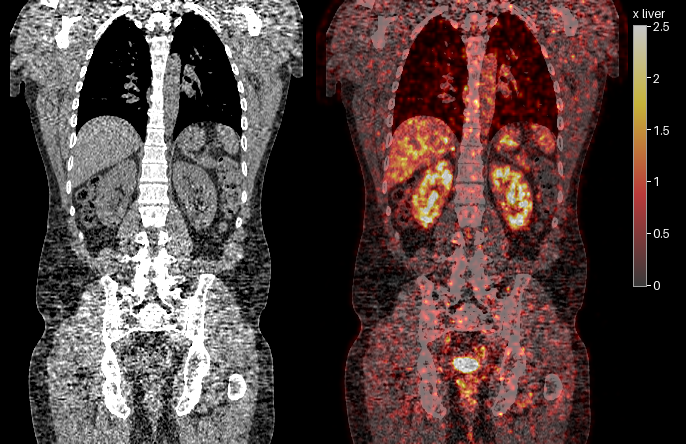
[18F]FDG PET/CT, coronal view; CT on the left, PET fused with CT on the right.
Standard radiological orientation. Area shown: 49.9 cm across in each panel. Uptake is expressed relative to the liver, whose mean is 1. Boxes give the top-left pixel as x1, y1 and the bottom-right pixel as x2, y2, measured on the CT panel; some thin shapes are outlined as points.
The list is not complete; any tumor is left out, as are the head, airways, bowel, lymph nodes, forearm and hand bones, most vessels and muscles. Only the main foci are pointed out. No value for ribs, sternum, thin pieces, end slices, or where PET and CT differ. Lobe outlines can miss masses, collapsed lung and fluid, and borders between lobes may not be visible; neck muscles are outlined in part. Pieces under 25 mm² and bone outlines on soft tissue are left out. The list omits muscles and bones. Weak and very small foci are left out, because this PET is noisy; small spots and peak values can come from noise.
The plane lies in the back part of the trunk.
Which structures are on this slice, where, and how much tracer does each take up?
Anatomy and uptake:
Left kidney: x1=173 y1=161 x2=216 y2=229; mean uptake 1.8 times the liver's
Right kidney: x1=95 y1=160 x2=135 y2=228; mean uptake 1.9 times the liver's
Liver: x1=71 y1=116 x2=139 y2=187; here 1.1 times the whole liver's mean
Left lower lobe: x1=173 y1=82 x2=240 y2=138 and x1=180 y1=73 x2=181 y2=77; mean uptake 0.4 times the liver's
Right lower lobe: x1=76 y1=64 x2=151 y2=140; mean uptake 0.4 times the liver's
Left upper lobe: x1=170 y1=13 x2=238 y2=100; mean uptake 0.4 times the liver's
Right upper lobe: x1=85 y1=18 x2=148 y2=80; mean uptake 0.3 times the liver's
Pancreas: x1=196 y1=155 x2=215 y2=168; mean uptake 0.8 times the liver's
Spleen: x1=215 y1=125 x2=237 y2=154; mean uptake 0.9 times the liver's
Stomach: x1=178 y1=127 x2=204 y2=150; mean uptake 1.1 times the liver's; in or next to it: peak above 2.5 times the liver's mean, the top of the scale
Aorta: x1=165 y1=54 x2=181 y2=134; mean uptake 0.8 times the liver's
Increased uptake in or close to the left kidney lies at x1=191 y1=174 x2=203 y2=203, x1=193 y1=214 x2=206 y2=225 and x1=202 y1=185 x2=212 y2=200; brightest of these: peak above 2.5 times the liver's mean, the top of the scale. On PET there is increased uptake at x1=104 y1=190 x2=121 y2=226, x1=105 y1=170 x2=135 y2=187 and x1=121 y1=163 x2=129 y2=170, in or next to the right kidney (brightest of these: peak above 2.5 times the liver's mean, the top of the scale).
There is also increased uptake at x1=137 y1=358 x2=161 y2=371 (peak above 2.5 times the liver's mean, the top of the scale).